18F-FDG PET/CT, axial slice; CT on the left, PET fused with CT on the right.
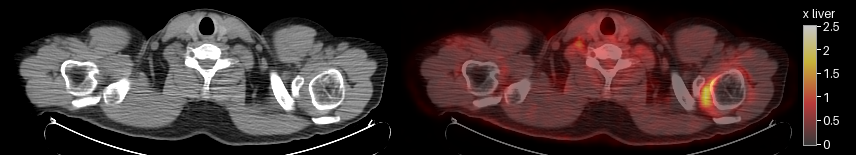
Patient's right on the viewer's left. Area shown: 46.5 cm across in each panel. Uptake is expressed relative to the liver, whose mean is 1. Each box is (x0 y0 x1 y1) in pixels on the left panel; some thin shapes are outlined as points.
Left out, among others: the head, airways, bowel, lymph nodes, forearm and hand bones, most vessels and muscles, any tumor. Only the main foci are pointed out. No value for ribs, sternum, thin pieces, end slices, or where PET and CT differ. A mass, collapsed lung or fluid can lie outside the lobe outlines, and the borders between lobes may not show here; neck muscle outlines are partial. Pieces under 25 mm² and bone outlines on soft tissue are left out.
Lower neck.
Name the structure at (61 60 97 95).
Right humerus, mean uptake 0.1 times the liver's.
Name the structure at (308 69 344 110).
Left humerus, mean uptake 0.2 times the liver's.
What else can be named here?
Right thyroid lobe: (187 24 196 39)
Left deep back muscles (part): (214 77 230 97); mean uptake 0.4 times the liver's
Left thyroid lobe: (218 26 225 38)
Right clavicle: (103 81 127 101); mean uptake 0.2 times the liver's
Left clavicle: (272 76 296 112); mean uptake 0.2 times the liver's
Right deep back muscles (part): (177 72 198 92); mean uptake 0.4 times the liver's
Right scapula: (73 92 101 106)
Cervical vertebrae (parts of two levels): outline 204,44 218,48 218,56 202,58 189,51 187,58 193,59 205,71 223,67 214,72 207,88 204,87 205,79 200,71 185,63 187,48 195,49 and (214 58 235 67)
Left scapula: (313 115 338 123) and (292 77 303 97)
Focal uptake in the left arm or shoulder, at (301 84 308 105): peak uptake 2.0 times the liver's mean.